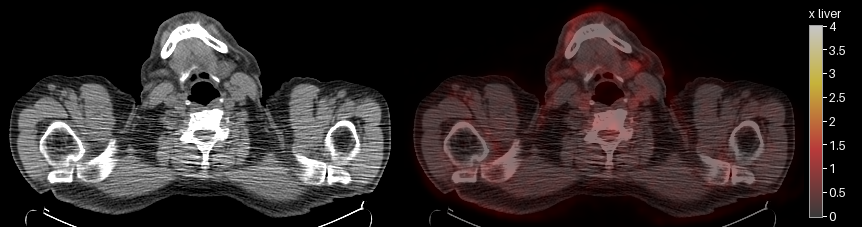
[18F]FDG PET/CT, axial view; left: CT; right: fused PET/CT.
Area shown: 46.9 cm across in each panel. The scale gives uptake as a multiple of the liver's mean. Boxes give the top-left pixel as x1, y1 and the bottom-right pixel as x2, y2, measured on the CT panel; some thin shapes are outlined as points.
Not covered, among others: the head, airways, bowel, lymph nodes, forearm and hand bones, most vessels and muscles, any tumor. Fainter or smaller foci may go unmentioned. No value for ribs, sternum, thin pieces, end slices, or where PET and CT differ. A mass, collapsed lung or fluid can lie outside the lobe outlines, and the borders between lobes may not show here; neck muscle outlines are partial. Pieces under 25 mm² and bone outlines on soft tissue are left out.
Level of the middle cervical spine.
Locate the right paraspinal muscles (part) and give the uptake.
At x1=171 y1=146 x2=196 y2=170; about 0.3 x liver.
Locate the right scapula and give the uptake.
At x1=49 y1=160 x2=80 y2=181; about 0.4 x liver.
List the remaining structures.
Cervical vertebrae (parts of two levels): x1=197 y1=109 x2=222 y2=122 and outline 192,114 196,114 204,123 220,115 218,127 227,128 229,131 226,138 213,143 208,151 206,164 202,164 203,153 195,142 180,139 181,130 189,127
Left humerus: x1=325 y1=120 x2=359 y2=166; about 0.2 x liver
Right clavicle: x1=78 y1=143 x2=113 y2=179
Right humerus: x1=40 y1=121 x2=83 y2=167; about 0.2 x liver
Left paraspinal muscles (part): x1=212 y1=144 x2=231 y2=172; about 0.3 x liver
Left clavicle: x1=298 y1=157 x2=325 y2=182; about 0.4 x liver
Left scapula: x1=326 y1=162 x2=349 y2=182; about 0.3 x liver